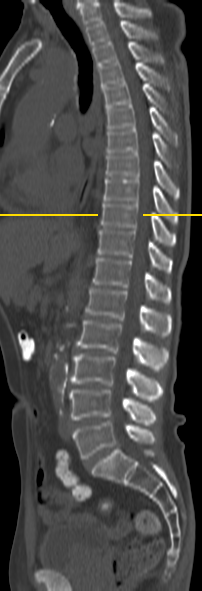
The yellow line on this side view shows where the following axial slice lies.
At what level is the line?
The line runs through the body of T10.
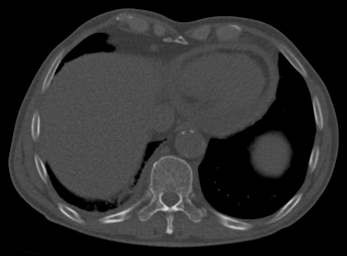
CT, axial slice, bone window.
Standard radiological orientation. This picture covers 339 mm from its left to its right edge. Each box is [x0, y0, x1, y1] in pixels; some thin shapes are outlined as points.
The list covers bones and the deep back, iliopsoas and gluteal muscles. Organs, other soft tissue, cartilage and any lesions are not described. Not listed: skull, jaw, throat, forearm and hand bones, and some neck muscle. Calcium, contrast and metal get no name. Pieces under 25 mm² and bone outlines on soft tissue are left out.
Labeled structures:
Part of T9: [167, 214, 172, 232]
T10: [138, 156, 201, 221]
Left rib 6: [281, 48, 306, 76]
Left rib 7: [313, 97, 321, 129]
Left rib 8: [309, 148, 318, 172]
Left rib 9: [267, 194, 300, 223]
Left rib 10: [212, 210, 249, 229]
Right rib 6: [41, 54, 60, 92]
Right rib 7: [31, 113, 40, 141]
Right rib 8: [35, 156, 47, 184]
Right rib 9: [59, 204, 84, 223]
Right rib 10: [99, 207, 133, 223] and [143, 192, 149, 199]
Sternum: [175, 37, 186, 43]
Left paraspinal muscles: [175, 216, 221, 236]
Right paraspinal muscles: [122, 216, 164, 235]